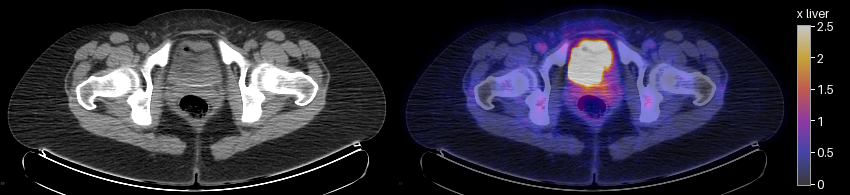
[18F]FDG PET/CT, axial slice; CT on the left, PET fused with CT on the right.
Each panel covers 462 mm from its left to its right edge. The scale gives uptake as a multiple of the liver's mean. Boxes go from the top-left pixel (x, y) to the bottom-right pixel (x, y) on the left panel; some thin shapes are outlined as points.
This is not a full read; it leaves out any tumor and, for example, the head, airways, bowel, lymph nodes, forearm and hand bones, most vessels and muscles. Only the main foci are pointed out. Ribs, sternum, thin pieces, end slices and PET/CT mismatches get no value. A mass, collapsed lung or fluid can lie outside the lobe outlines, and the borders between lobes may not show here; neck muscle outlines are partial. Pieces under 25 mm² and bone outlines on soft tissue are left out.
Pelvic level.
[{"structure": "urinary bladder", "location": "(169, 42) to (220, 80)", "uptake": "peak over 2.5 x liver, where the scale ends"}, {"structure": "left femoral artery", "location": "(249, 40) to (256, 47)"}, {"structure": "right femoral artery", "location": "(137, 43) to (142, 49)"}, {"structure": "left femoral vein", "location": "(243, 42) to (250, 50)"}, {"structure": "right femoral vein", "location": "(142, 45) to (148, 51)"}, {"structure": "left gluteus maximus", "location": "outline (313, 106) (317, 108) (314, 116) (295, 129) (222, 159) (214, 152) (215, 145) (225, 139) (281, 115)", "uptake": "mean uptake 0.3 times the liver's"}, {"structure": "right gluteus maximus", "location": "outline (76, 109) (108, 117) (141, 133) (174, 140) (181, 145) (181, 150) (176, 154) (157, 152) (97, 134) (79, 122) (75, 115)", "uptake": "mean uptake 0.3 times the liver's"}, {"structure": "left iliopsoas", "location": "(260, 42) to (289, 67)", "uptake": "mean uptake 0.3 times the liver's"}, {"structure": "right iliopsoas", "location": "(110, 45) to (133, 62)", "uptake": "mean uptake 0.4 times the liver's"}, {"structure": "left acetabulum, superior pubic ramus and ischium", "location": "outline (221, 43) (243, 58) (247, 66) (244, 78) (246, 83) (257, 88) (264, 97) (260, 104) (259, 117) (252, 122) (241, 119) (243, 101) (239, 86) (240, 68) (235, 62) (226, 63) (223, 60)", "uptake": "mean uptake 0.6 times the liver's"}, {"structure": "right acetabulum, superior pubic ramus and ischium", "location": "outline (167, 44) (169, 47) (165, 64) (155, 66) (150, 73) (150, 122) (138, 124) (132, 119) (132, 108) (128, 99) (139, 90) (146, 89) (142, 66)", "uptake": "mean uptake 0.7 times the liver's"}, {"structure": "left femur", "location": "(251, 62) to (317, 105)", "uptake": "mean uptake 0.3 times the liver's"}, {"structure": "right femur", "location": "(76, 66) to (139, 109)", "uptake": "mean uptake 0.4 times the liver's"}]